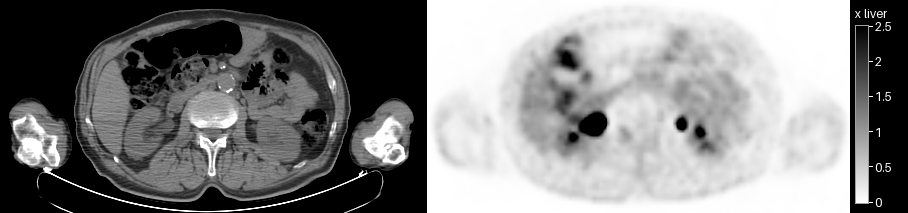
[18F]FDG PET/CT, axial view; left: CT; right: PET, darker meaning more uptake.
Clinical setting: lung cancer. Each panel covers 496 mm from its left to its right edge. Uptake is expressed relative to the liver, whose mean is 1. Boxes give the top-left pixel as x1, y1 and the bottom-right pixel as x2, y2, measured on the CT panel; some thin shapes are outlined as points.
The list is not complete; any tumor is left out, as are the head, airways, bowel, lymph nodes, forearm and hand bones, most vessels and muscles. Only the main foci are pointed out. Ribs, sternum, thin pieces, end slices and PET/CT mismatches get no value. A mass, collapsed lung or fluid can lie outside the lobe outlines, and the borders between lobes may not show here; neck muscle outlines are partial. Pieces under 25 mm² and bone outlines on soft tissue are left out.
Abdominal level.
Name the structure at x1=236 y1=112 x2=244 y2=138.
Left psoas.
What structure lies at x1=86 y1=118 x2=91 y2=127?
Right rib.
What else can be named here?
Aorta: x1=217 y1=72 x2=234 y2=91; mean uptake 0.8 times the liver's
Liver: x1=91 y1=60 x2=130 y2=153; mean uptake on this slice 1.0 times the whole liver's mean
Right humerus: x1=13 y1=116 x2=59 y2=165; mean uptake 0.2 times the liver's
Right kidney: x1=125 y1=107 x2=159 y2=158; mean uptake 1.4 times the liver's
Left kidney: x1=257 y1=117 x2=299 y2=160; mean uptake 1.4 times the liver's
Left humerus: x1=364 y1=116 x2=404 y2=158; mean uptake 0.2 times the liver's
Left ribs: x1=330 y1=81 x2=335 y2=91 and x1=330 y1=123 x2=335 y2=134 and x1=295 y1=161 x2=305 y2=167
Right deep back muscles: x1=143 y1=150 x2=206 y2=188; mean uptake 0.4 times the liver's
Vertebra: x1=191 y1=112 x2=236 y2=127 and x1=200 y1=137 x2=225 y2=175
Inferior vena cava: x1=176 y1=86 x2=198 y2=106
Right psoas: x1=178 y1=114 x2=188 y2=138
Left deep back muscles: x1=218 y1=150 x2=280 y2=187; mean uptake 0.4 times the liver's
On PET there is increased uptake at x1=249 y1=117 x2=259 y2=130 and x1=268 y1=126 x2=277 y2=138, in or next to the left kidney (highest among them: peak above 2.5 times the liver's mean, the top of the scale). Increased uptake in or close to the right kidney lies at x1=141 y1=132 x2=151 y2=142 and x1=151 y1=112 x2=179 y2=135; highest among them: peak above 2.5 times the liver's mean, the top of the scale.
Further areas of uptake in the abdomen or pelvis: x1=132 y1=51 x2=149 y2=68 and x1=138 y1=93 x2=143 y2=103; highest among them: peak above 2.5 times the liver's mean, the top of the scale.